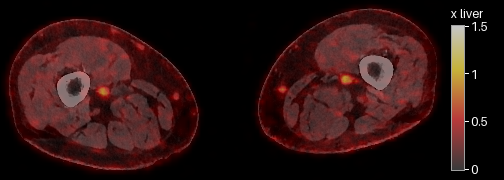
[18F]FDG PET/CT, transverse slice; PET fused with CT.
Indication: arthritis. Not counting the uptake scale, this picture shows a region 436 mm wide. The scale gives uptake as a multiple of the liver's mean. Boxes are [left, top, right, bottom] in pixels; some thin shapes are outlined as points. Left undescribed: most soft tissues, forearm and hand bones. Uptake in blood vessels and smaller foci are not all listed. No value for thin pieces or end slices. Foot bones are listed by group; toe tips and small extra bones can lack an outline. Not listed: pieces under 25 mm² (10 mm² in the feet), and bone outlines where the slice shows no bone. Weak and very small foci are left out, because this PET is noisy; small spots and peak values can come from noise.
The slice passes through the thighs.
| Structure | Location | Uptake |
|---|---|---|
| left femur | [360, 54, 393, 88] | mean uptake 0.1 times the liver's |
| right femur | [57, 71, 90, 107] | mean uptake 0.1 times the liver's |